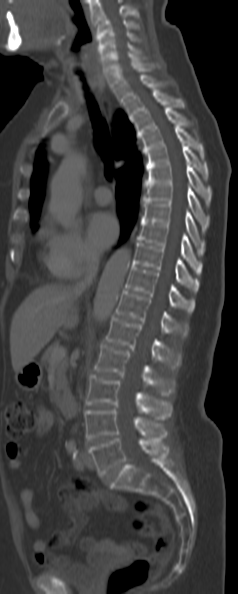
CT, side view through the middle of the spine, bone window.
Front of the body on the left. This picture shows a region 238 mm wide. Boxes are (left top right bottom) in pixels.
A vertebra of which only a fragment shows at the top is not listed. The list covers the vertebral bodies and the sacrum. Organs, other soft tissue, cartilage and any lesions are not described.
Vertebral bodies, top to bottom:
C2: (88 0 105 23) (cut by the top edge)
C3: (99 21 111 32)
C4: (99 33 114 44)
C5: (100 45 116 56)
C6: (103 57 117 68)
C7: (106 69 122 83)
T1: (115 84 129 98)
T2: (126 98 141 113)
T3: (135 114 152 130)
T4: (142 130 161 148)
T5: (148 147 167 164)
T6: (148 165 172 182)
T7: (146 183 172 200)
T8: (145 204 170 222)
T9: (140 225 167 245)
T10: (135 246 162 266)
T11: (127 269 156 293)
T12: (118 294 147 318)
L1: (107 320 139 345)
L2: (98 348 128 371)
L3: (87 378 119 401)
L4: (85 411 117 437)
L5: (91 439 123 472)
Sacrum and coccyx: (109 456 194 584)